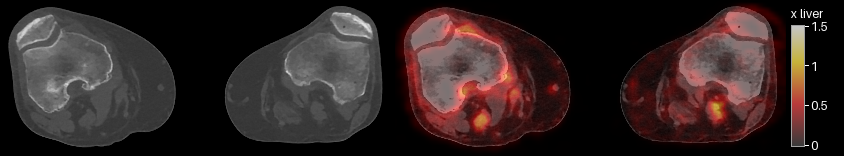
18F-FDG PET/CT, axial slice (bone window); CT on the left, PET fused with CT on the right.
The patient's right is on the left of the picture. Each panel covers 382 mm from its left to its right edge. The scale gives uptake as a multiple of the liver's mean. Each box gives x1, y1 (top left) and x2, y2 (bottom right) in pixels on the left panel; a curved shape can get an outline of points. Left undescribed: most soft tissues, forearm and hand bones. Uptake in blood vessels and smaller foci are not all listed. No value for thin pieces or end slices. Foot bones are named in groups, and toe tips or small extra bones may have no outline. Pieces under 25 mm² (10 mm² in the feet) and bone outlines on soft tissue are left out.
Level of the knees.
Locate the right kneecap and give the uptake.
At x1=16 y1=14 x2=55 y2=48; about 0.1 x liver.
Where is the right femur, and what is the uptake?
At x1=22 y1=29 x2=112 y2=112; about 0.1 x liver.
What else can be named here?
Left kneecap: x1=331 y1=12 x2=373 y2=39; about 0.2 x liver
Left femur: x1=285 y1=32 x2=368 y2=105; about 0.1 x liver